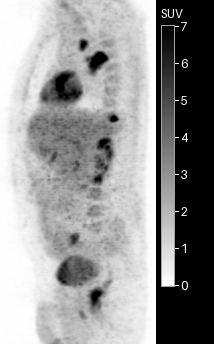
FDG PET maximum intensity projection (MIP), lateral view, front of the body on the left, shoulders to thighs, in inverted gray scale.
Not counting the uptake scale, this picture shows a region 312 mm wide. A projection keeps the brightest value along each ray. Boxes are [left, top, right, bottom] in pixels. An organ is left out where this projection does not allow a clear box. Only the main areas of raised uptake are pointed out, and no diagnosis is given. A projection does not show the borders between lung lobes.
Heart, [35, 68, 90, 113], peak above the display maximum of SUV 7. The liver is at [20, 104, 118, 195], around SUV 3.3 as projected. Bladder, [54, 256, 96, 288], SUV up to 6.6 here. Kidney region, [76, 131, 117, 195], peak above the display maximum of SUV 7.
There is a focus of increased uptake at the level of the chest (peak above the display maximum of SUV 7), at [86, 50, 109, 75]. Focal uptake at the level of the lower chest or upper abdomen, at [106, 113, 118, 123]: peak above the display maximum of SUV 7. Focal uptake at the level of the chest, at [77, 38, 88, 51]: peak above the display maximum of SUV 7.
Further increased uptake at [87, 286, 104, 309], [68, 232, 78, 245], [53, 135, 67, 142], [49, 151, 57, 162] and [72, 160, 80, 171] (highest among them: peak above the display maximum of SUV 7) lies outside the named organs, though on this projection it may overlap them. There is also increased uptake at [68, 134, 83, 152] on this projection (SUV up to 4.9 here).